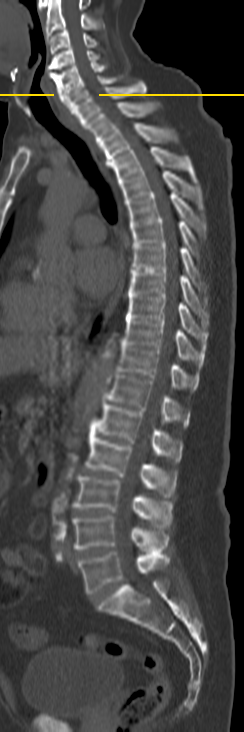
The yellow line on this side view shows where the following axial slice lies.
The line crosses the C6 vertebral body.
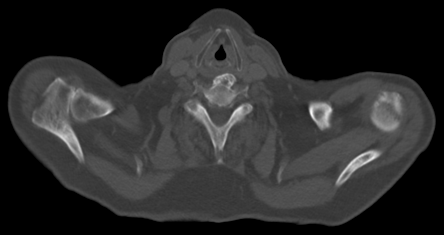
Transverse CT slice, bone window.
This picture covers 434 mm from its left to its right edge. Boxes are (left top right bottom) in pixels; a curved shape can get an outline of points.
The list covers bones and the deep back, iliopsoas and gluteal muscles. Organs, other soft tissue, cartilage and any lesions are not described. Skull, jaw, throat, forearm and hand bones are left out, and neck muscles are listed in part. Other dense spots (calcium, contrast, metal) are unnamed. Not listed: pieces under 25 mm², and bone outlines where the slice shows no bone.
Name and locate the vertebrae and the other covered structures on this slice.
[{"structure": "C6", "location": "(193 73 247 106)"}, {"structure": "part of C7", "location": "outline 190,99 200,102 210,120 219,127 227,123 239,105 247,102 252,109 227,130 223,148 216,152 207,127 185,109 184,104 and (217 156 221 163)"}, {"structure": "left clavicle", "location": "(308 100 331 128)"}, {"structure": "right clavicle", "location": "(71 88 114 120)"}, {"structure": "left humerus", "location": "(368 91 405 135)"}, {"structure": "left scapula", "location": "outline 369,150 379,150 380,154 356,169 336,187 335,182 346,165 357,155"}, {"structure": "right scapula", "location": "(34 78 83 162)"}, {"structure": "left paraspinal muscles (part)", "location": "(227 125 256 165)"}, {"structure": "right paraspinal muscles (part)", "location": "(176 122 207 160)"}]